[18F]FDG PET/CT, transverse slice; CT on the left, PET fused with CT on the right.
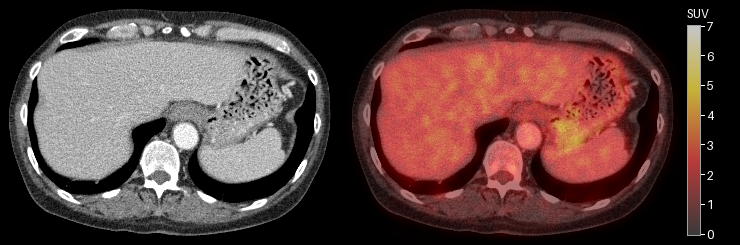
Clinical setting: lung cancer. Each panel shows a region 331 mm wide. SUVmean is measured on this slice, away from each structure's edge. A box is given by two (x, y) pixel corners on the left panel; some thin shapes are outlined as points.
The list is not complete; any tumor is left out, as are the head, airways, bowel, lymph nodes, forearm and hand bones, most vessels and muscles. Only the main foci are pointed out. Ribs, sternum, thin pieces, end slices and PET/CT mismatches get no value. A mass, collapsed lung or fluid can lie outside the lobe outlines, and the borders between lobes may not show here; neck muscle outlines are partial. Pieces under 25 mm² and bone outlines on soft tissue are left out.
Lower chest and upper abdomen.
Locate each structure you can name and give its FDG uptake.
Anatomy and uptake:
Liver: (36, 41)-(248, 162); mean SUV 2.7
Lower lobe of the left lung: outline (299, 108) (313, 111) (312, 135) (295, 172) (275, 192) (246, 201) (225, 201) (200, 189) (194, 182) (190, 173) (190, 159) (194, 153) (201, 172) (216, 182) (247, 183) (275, 173) (293, 152); mean SUV 0.7
Lower lobe of the right lung: outline (33, 85) (36, 101) (30, 116) (36, 149) (44, 164) (66, 179) (83, 182) (106, 179) (126, 165) (133, 155) (133, 134) (139, 126) (160, 119) (164, 120) (164, 125) (144, 143) (135, 167) (121, 184) (102, 192) (70, 192) (43, 172) (34, 155) (28, 127); mean SUV 0.8
Middle lobe of the right lung: (62, 39)-(93, 47)
Upper lobe of the left lung: (302, 85)-(315, 110)
Spleen: (200, 128)-(284, 181); mean SUV 2.5
Stomach with its contents: (197, 53)-(283, 147); mean SUV 2.5; within 1 cm of its outline or inside it: SUV up to 4.5 here
Aorta: (173, 123)-(198, 149); mean SUV 2.7
IVC: (140, 106)-(156, 119)
Left paraspinal muscles: (163, 194)-(224, 221); mean SUV 0.9
Right paraspinal muscles: (100, 191)-(155, 215); mean SUV 0.9
Vertebra: (140, 142)-(181, 196); mean SUV 2.3
Right ribs: (60, 30)-(85, 42) and (30, 63)-(39, 78) and (20, 105)-(27, 125) and (28, 148)-(39, 173) and (59, 190)-(79, 202) and (103, 190)-(119, 196)
Left ribs: (279, 42)-(289, 52) and (308, 71)-(316, 84) and (314, 114)-(319, 133) and (293, 160)-(306, 181) and (197, 191)-(213, 201) and (239, 199)-(266, 210)